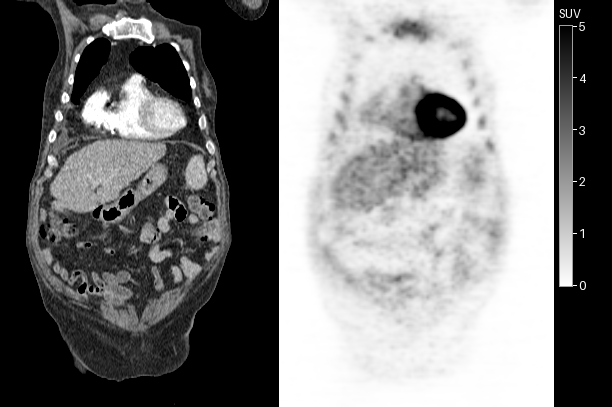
PET/CT with FDG, coronal slice; CT on the left, PET in inverted gray scale on the right.
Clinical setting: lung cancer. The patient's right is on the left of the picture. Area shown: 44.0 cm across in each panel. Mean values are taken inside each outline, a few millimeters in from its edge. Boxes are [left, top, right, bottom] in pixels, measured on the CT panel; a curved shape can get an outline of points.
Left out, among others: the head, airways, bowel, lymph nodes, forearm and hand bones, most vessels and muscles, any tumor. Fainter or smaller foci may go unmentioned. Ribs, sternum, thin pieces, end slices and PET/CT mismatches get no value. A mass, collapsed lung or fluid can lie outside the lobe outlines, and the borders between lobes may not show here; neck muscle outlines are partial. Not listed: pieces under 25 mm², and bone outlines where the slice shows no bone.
The plane lies in the front part of the trunk.
Structures:
- Liver: [49, 141, 165, 211]
- Right middle lobe: [71, 96, 79, 104]
- Left upper lobe: [129, 45, 190, 100]; SUVmean about 0.3, well below the liver
- Right upper lobe: [71, 39, 109, 98]; SUVmean about 0.3, well below the liver
- Spleen: [185, 154, 207, 188]
- Stomach: outline 152,163 162,163 167,167 167,177 164,181 147,196 138,200 120,220 115,222 101,220 99,212 102,206 113,203 126,189 136,189 143,176 151,168
- Myocardium: [140, 96, 186, 136]; over SUV 5, where the scale ends
- Right atrium: [82, 92, 108, 128]; SUVmean about 1.7, similar to the liver
- Left ventricle: [152, 103, 181, 130]; over SUV 5, where the scale ends
- Right ventricle: [109, 81, 161, 140]; SUVmean about 2.5, above the liver
- Portal and splenic vein: [91, 180, 101, 187]
- Pulmonary artery: [130, 75, 139, 80]
- Sternum: [112, 19, 153, 42]
- Right ribs: [102, 26, 104, 31] and [87, 38, 92, 42] and [74, 54, 78, 61] and [68, 75, 72, 83] and [62, 94, 67, 102] and [55, 111, 61, 119] and [48, 131, 54, 142] and [48, 156, 50, 162]
- Left ribs: [171, 43, 179, 50] and [184, 62, 188, 70] and [190, 77, 195, 87] and [195, 98, 200, 106] and [199, 114, 205, 128] and [206, 141, 214, 151]